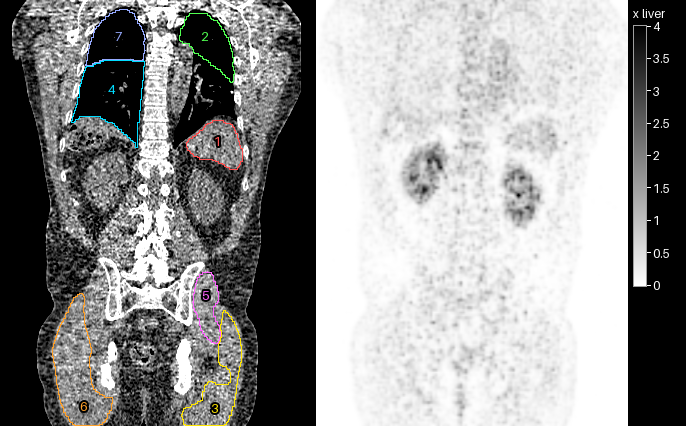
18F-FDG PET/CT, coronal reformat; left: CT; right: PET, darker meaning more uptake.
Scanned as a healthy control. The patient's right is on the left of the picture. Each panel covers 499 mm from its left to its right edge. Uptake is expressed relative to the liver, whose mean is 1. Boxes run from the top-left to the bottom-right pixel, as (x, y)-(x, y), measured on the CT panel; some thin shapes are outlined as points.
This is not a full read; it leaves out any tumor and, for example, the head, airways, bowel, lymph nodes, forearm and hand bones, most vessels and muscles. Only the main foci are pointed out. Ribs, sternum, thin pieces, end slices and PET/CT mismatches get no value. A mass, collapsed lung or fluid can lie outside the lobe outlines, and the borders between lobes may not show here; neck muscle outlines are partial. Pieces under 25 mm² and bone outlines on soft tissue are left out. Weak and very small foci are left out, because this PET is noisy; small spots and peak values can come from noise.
The plane lies in the back part of the trunk.
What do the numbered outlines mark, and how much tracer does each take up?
1: spleen, about 0.6 x liver
2: upper lobe of the left lung, about 0.3 x liver
3: left gluteus maximus, about 0.3 x liver
4: lower lobe of the right lung, about 0.4 x liver
5: left gluteus medius, about 0.2 x liver
6: right gluteus maximus, about 0.3 x liver
7: upper lobe of the right lung, about 0.3 x liver
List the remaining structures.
Left kidney: (188, 170)-(223, 226); about 1.5 x liver
Right kidney: (84, 154)-(127, 210); about 1.5 x liver
Liver: (75, 117)-(120, 137)
Lower lobe of the left lung: (174, 54)-(235, 147); about 0.4 x liver
Aorta: (170, 44)-(192, 118); about 0.9 x liver
Left paraspinal muscles: (169, 0)-(180, 3)
Right paraspinal muscles: (143, 0)-(156, 5) and (122, 256)-(128, 261)
Right gluteus medius: (86, 264)-(106, 318); about 0.2 x liver
Right psoas muscle: (130, 196)-(132, 202)
Left iliac bone: (176, 262)-(203, 325); about 0.5 x liver
Left pelvic bone: (173, 337)-(190, 394); about 0.2 x liver
Right iliac bone: (98, 258)-(119, 320); about 0.5 x liver
Right pelvic bone: (100, 340)-(116, 390); about 0.2 x liver
Sacrum: (119, 280)-(179, 318); about 0.5 x liver
Left scapula: outline (219, 0) (224, 0) (225, 1) (228, 1) (228, 2) (232, 4) (233, 6) (235, 6) (236, 4) (240, 4) (241, 3) (244, 3) (245, 1) (247, 0) (254, 0) (253, 0) (252, 2) (249, 3) (248, 5) (247, 5) (245, 7) (245, 8) (244, 8) (242, 10) (242, 14) (243, 15) (243, 17) (248, 23) (248, 27) (249, 28) (249, 43) (251, 45) (251, 46) (253, 48) (255, 48) (255, 49) (257, 51) (257, 60) (256, 61) (256, 63) (254, 64) (254, 66) (252, 69) (250, 66) (250, 53) (249, 52) (249, 32) (247, 28) (246, 23) (244, 22) (244, 20) (241, 17) (241, 15) (239, 14) (239, 12) (237, 11) (236, 9) (233, 8) (232, 6) (229, 6) (228, 5) (226, 5) (226, 4) (222, 2) (221, 0); about 0.5 x liver
Right scapula: outline (82, 0) (87, 0) (79, 12) (78, 34) (74, 43) (71, 44) (67, 39) (67, 34) (70, 29) (74, 29) (77, 25) (77, 15); about 0.4 x liver
Vertebrae (parts of 17 levels): (157, 0)-(168, 3) and (139, 0)-(160, 17) and (163, 1)-(184, 17) and (149, 16)-(156, 27) and (167, 16)-(173, 28) and (152, 32)-(170, 47) and (149, 48)-(170, 60) and (146, 61)-(167, 75) and (146, 78)-(166, 90) and (144, 91)-(165, 104) and (143, 107)-(166, 121) and (141, 123)-(167, 138) and (140, 141)-(168, 157) and (139, 160)-(168, 178) and (138, 183)-(146, 195) and (161, 184)-(168, 195) and outline (143, 202) (147, 210) (151, 212) (151, 219) (146, 232) (144, 232) (143, 215) (129, 213) (130, 209) (138, 208) and (155, 203)-(173, 233) and (136, 223)-(170, 255) and (175, 231)-(179, 236) and (134, 244)-(168, 273) and (121, 262)-(145, 280) and (154, 264)-(173, 282); about 0.7 x liver
Right ribs: (118, 0)-(131, 0) and (94, 9)-(105, 17) and (138, 16)-(144, 21) and (85, 26)-(93, 36) and (146, 32)-(150, 39) and (147, 42)-(150, 50) and (80, 44)-(87, 53) and (146, 56)-(148, 63) and (77, 63)-(82, 75) and (72, 83)-(78, 97) and (65, 111)-(71, 122) and (59, 139)-(62, 151) and (61, 171)-(64, 181) and (72, 199)-(76, 205)
Left ribs: (193, 1)-(199, 6) and (218, 15)-(228, 24) and (176, 18)-(183, 24) and (171, 34)-(174, 39) and (230, 38)-(236, 47) and (235, 56)-(239, 66) and (235, 75)-(240, 87) and (235, 92)-(240, 104) and (237, 117)-(242, 131) and (244, 146)-(248, 157) and (168, 165)-(172, 172) and (243, 180)-(246, 189) and (232, 205)-(234, 211)
Increased uptake in or close to the left kidney lies at (193, 209)-(206, 217), (199, 192)-(207, 197) and (208, 205)-(217, 213); brightest of these: peak above the display maximum of 4 x liver. On PET there is increased uptake at (93, 174)-(102, 181), (103, 184)-(112, 194) and (110, 151)-(125, 169), in or next to the right kidney (highest among them: up to 3.7 x liver).